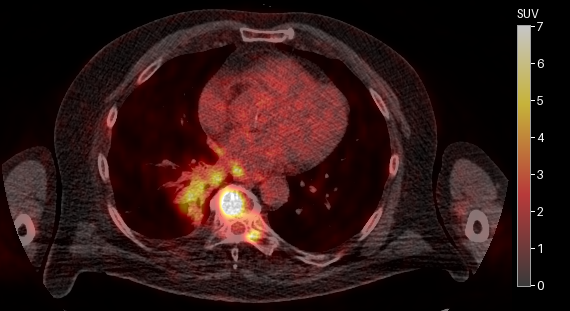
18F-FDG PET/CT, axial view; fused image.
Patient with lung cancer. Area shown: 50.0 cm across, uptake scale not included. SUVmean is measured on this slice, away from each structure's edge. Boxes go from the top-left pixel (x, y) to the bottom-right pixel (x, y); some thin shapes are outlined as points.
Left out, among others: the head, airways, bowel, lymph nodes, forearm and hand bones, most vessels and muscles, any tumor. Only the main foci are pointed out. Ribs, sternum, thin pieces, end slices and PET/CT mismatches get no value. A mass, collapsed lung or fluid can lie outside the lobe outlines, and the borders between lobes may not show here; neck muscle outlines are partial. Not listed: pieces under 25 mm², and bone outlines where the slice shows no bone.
Chest.
[{"structure": "lower lobe of the left lung", "location": "(269, 163) to (388, 251)", "uptake": "mean SUV 0.5"}, {"structure": "lower lobe of the right lung", "location": "(109, 130) to (216, 237) and (202, 188) to (214, 222)", "uptake": "mean SUV 0.6"}, {"structure": "middle lobe of the right lung", "location": "(114, 50) to (228, 151)", "uptake": "mean SUV 0.6"}, {"structure": "upper lobe of the left lung", "location": "outline (298, 50) (339, 61) (364, 86) (387, 129) (388, 165) (352, 166) (344, 162) (324, 162) (348, 134) (351, 104) (326, 70) (314, 60) (301, 56)", "uptake": "mean SUV 0.5"}, {"structure": "upper lobe of the right lung", "location": "(214, 46) to (233, 51)"}, {"structure": "heart muscle", "location": "outline (311, 83) (333, 84) (344, 94) (348, 122) (344, 134) (327, 157) (313, 163) (300, 163) (294, 159) (295, 154) (316, 149) (331, 136) (337, 123) (334, 98) (318, 91) (288, 114) (278, 113) (274, 103)", "uptake": "mean SUV 1.4"}, {"structure": "left atrium", "location": "(221, 129) to (293, 171)", "uptake": "mean SUV 1.8"}, {"structure": "right atrium", "location": "(195, 75) to (231, 131)", "uptake": "mean SUV 1.7"}, {"structure": "left ventricle", "location": "(263, 92) to (336, 154)", "uptake": "mean SUV 1.7"}, {"structure": "right ventricle", "location": "(243, 57) to (313, 99)", "uptake": "mean SUV 1.7"}, {"structure": "aorta", "location": "(231, 90) to (262, 126) and (260, 177) to (288, 208)", "uptake": "mean SUV 1.8"}, {"structure": "left paraspinal muscles", "location": "(240, 247) to (293, 277)", "uptake": "mean SUV 0.5"}, {"structure": "right paraspinal muscles", "location": "(177, 247) to (228, 271)", "uptake": "mean SUV 0.5"}, {"structure": "left humerus", "location": "(465, 209) to (488, 243)", "uptake": "mean SUV 0.5"}, {"structure": "right humerus", "location": "(14, 213) to (34, 244)", "uptake": "mean SUV 0.7"}, {"structure": "sternum", "location": "(239, 27) to (284, 41)"}, {"structure": "vertebrae (parts of two levels)", "location": "(204, 185) to (274, 254) and (232, 248) to (237, 261)", "uptake": "mean SUV 1.4 away from the foci"}, {"structure": "right ribs", "location": "(138, 61) to (159, 83) and (107, 107) to (116, 126) and (98, 155) to (108, 180) and (109, 206) to (150, 250) and (213, 216) to (220, 229)"}, {"structure": "left ribs", "location": "(371, 90) to (388, 119) and (389, 155) to (397, 176) and (358, 209) to (380, 240) and (254, 217) to (279, 247) and (292, 247) to (339, 265)"}]
Focal uptake in the spine, at (219, 186) to (245, 217): peak above the display maximum of SUV 7. Focal uptake in the spine, at (247, 229) to (260, 240): SUV up to 6.5 here. A focus of increased uptake lies in the chest, near the midline, next to the left atrium, at (232, 165) to (242, 176); SUV up to 6.0 here. A focus of increased uptake lies in the chest, right of the midline, next to the lower lobe of the right lung, at (179, 170) to (223, 216); SUV up to 5.9 here.